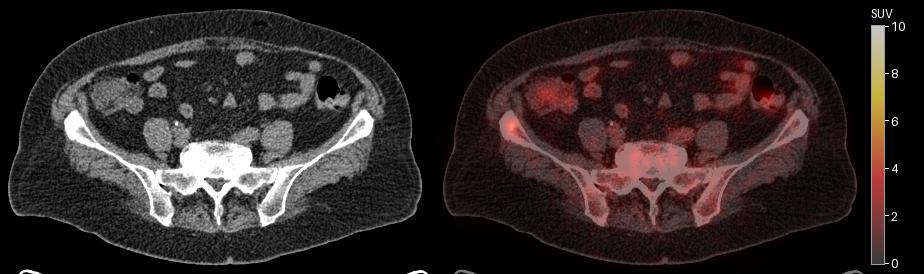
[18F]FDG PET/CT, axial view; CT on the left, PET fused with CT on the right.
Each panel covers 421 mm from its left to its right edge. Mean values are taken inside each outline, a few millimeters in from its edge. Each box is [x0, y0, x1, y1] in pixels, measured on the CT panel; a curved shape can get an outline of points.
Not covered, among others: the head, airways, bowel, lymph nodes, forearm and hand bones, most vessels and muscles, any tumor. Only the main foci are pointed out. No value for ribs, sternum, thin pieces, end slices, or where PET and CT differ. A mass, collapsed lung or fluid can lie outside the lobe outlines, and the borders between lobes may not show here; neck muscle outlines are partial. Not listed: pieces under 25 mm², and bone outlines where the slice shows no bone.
Pelvic level.
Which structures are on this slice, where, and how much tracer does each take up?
[{"structure": "left iliac artery", "location": "[244, 126, 258, 139]"}, {"structure": "right iliac artery", "location": "[174, 122, 183, 131]"}, {"structure": "left iliac vein", "location": "[233, 132, 250, 145]"}, {"structure": "right iliac vein", "location": "[174, 131, 187, 147]"}, {"structure": "left paraspinal muscles", "location": "[225, 200, 253, 230]", "uptake": "mean SUV 0.6"}, {"structure": "right paraspinal muscles", "location": "[176, 199, 213, 230]", "uptake": "mean SUV 0.9"}, {"structure": "left gluteus maximus", "location": "[290, 203, 307, 215]"}, {"structure": "right gluteus maximus", "location": "[122, 200, 146, 216]"}, {"structure": "left gluteus medius", "location": "[290, 139, 369, 201]", "uptake": "mean SUV 0.8"}, {"structure": "right gluteus medius", "location": "outline 67,142 98,152 132,174 146,191 146,201 137,199 112,182 77,170 65,153", "uptake": "mean SUV 0.7"}, {"structure": "left psoas muscle", "location": "[261, 122, 292, 156]", "uptake": "mean SUV 1.0"}, {"structure": "left iliacus muscle", "location": "outline 350,115 350,124 337,141 303,161 292,164 282,162 296,152 323,142"}, {"structure": "right psoas muscle", "location": "[145, 119, 172, 151]", "uptake": "mean SUV 0.9"}, {"structure": "right iliacus muscle", "location": "outline 105,142 112,143 125,151 147,154 157,164 145,165 131,161"}, {"structure": "left iliac bone", "location": "outline 361,109 366,109 372,117 369,133 324,154 304,168 287,189 283,213 269,224 262,225 258,206 273,187 279,168 309,162 326,151 339,141", "uptake": "mean SUV 1.5"}, {"structure": "right iliac bone", "location": "outline 73,109 80,112 99,142 128,162 153,172 158,185 169,194 173,208 169,225 151,215 147,189 129,167 98,148 68,138 64,122", "uptake": "mean SUV 1.9"}, {"structure": "sacrum", "location": "[156, 152, 277, 210]", "uptake": "mean SUV 1.7"}, {"structure": "vertebra", "location": "[193, 142, 244, 154]"}]